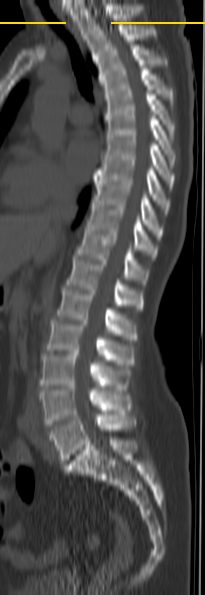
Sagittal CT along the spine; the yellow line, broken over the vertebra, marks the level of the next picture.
The slice is at T1.
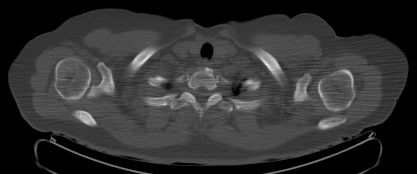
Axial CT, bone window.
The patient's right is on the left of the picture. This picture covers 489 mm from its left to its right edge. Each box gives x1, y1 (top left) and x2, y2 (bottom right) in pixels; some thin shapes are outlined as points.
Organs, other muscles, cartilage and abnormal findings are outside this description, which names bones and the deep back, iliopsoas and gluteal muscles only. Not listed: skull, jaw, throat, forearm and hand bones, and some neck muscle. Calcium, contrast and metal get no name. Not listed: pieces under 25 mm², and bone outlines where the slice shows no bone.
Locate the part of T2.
At x1=170 y1=92 x2=194 y2=108 and x1=220 y1=101 x2=232 y2=111 and x1=209 y1=94 x2=220 y2=100.
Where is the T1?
At x1=188 y1=72 x2=216 y2=89 and x1=189 y1=101 x2=203 y2=117 and x1=206 y1=99 x2=218 y2=108.
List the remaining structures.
Left rib 2: x1=230 y1=100 x2=260 y2=109
Left paraspinal muscles: x1=205 y1=108 x2=228 y2=132
Right clavicle: x1=130 y1=49 x2=155 y2=72
Right rib 2: x1=145 y1=94 x2=176 y2=105
Left humerus: x1=318 y1=68 x2=354 y2=112
Left clavicle: outline 257,50 266,52 276,61 282,72 280,82 257,55
Left rib 1: x1=243 y1=79 x2=259 y2=90 and x1=217 y1=77 x2=226 y2=82
Right scapula: x1=85 y1=63 x2=114 y2=97 and x1=72 y1=109 x2=95 y2=124
Right rib 1: x1=148 y1=76 x2=165 y2=86 and x1=178 y1=76 x2=187 y2=81
Part of C7: x1=204 y1=68 x2=211 y2=73
Right humerus: x1=54 y1=58 x2=91 y2=101
Right paraspinal muscles: x1=173 y1=107 x2=195 y2=130
Left scapula: x1=293 y1=75 x2=314 y2=104 and x1=319 y1=113 x2=345 y2=128